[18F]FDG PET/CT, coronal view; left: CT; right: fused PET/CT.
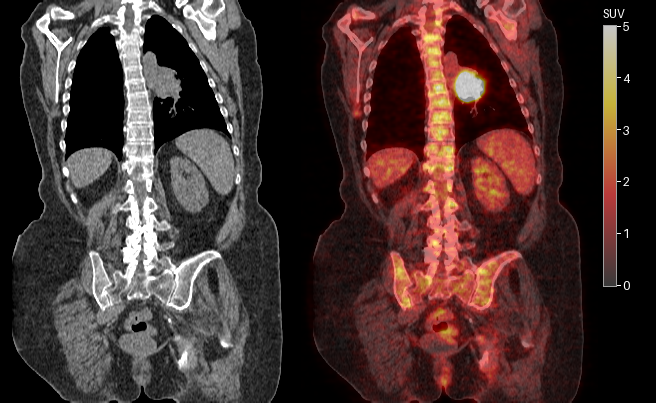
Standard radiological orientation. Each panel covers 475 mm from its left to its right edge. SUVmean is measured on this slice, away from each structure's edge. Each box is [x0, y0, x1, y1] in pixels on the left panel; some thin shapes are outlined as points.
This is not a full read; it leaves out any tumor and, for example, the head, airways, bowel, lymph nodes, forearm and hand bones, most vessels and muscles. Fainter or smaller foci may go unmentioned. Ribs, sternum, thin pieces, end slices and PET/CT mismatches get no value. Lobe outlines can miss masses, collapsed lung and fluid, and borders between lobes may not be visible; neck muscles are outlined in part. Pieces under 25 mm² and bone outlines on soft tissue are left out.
The plane lies in the back part of the trunk.
| Structure | Location | Uptake |
|---|---|---|
| left kidney | [170, 156, 207, 211] | mean SUV 2.1, similar to the liver |
| liver | [66, 148, 111, 186] | mean SUV 1.9 |
| lower lobe of the left lung | [153, 77, 229, 151] | mean SUV 0.5, well below the liver |
| lower lobe of the right lung | [65, 64, 123, 158] | mean SUV 0.5, well below the liver |
| upper lobe of the left lung | [143, 15, 205, 78] | mean SUV 0.5, well below the liver |
| upper lobe of the right lung | [73, 28, 119, 78] | mean SUV 0.5, well below the liver |
| spleen | [176, 129, 234, 194] | mean SUV 1.9, similar to the liver |
| aorta | [143, 52, 158, 89] | mean SUV 1.6, below the liver |
| right paraspinal muscles | [99, 221, 125, 258] and [106, 0, 119, 10] | mean SUV 0.8 |
| left gluteus maximus | [198, 328, 243, 398] | mean SUV 0.6 |
| right gluteus maximus | [55, 277, 108, 391] | mean SUV 0.6 |
| left gluteus medius | [195, 261, 237, 333] | mean SUV 0.6 |
| right gluteus medius | [81, 257, 92, 288] | mean SUV 0.9 |
| left psoas muscle | [157, 184, 165, 207] | - |
| left iliac bone | outline 210,249 217,251 219,258 213,258 201,266 192,281 189,305 180,310 169,305 173,291 176,288 174,270 181,262 | mean SUV 2.4 |
| left ischium | [177, 349, 187, 368] | - |
| right iliac bone | [89, 251, 109, 308] | mean SUV 2.5 |
| sacrum | [107, 259, 173, 305] | mean SUV 2.2 |
| left clavicle | [176, 0, 187, 6] | - |
| right clavicle | [51, 7, 72, 20] | mean SUV 1.5 |
| left femur | [221, 339, 227, 346] | - |
| left humerus | [201, 0, 223, 18] | mean SUV 0.9 |
| left scapula | [183, 4, 214, 40] | mean SUV 1.8 |
| right scapula | outline 45,13 49,15 47,24 49,32 52,32 62,43 70,37 69,42 59,52 56,100 58,52 49,37 37,27 38,19 | mean SUV 1.3 |
| vertebrae (parts of 17 levels) | [121, 0, 140, 3] and [132, 2, 150, 12] and [117, 6, 123, 16] and [134, 13, 140, 27] and [107, 15, 123, 25] and [119, 26, 140, 42] and [121, 43, 139, 57] and [123, 56, 140, 70] and [124, 67, 142, 83] and [126, 81, 146, 96] and [127, 96, 150, 110] and [127, 111, 152, 125] and [127, 126, 153, 140] and [124, 142, 152, 158] and [126, 159, 152, 175] and [145, 178, 151, 190] and [124, 180, 132, 192] and outline 129,195 136,202 138,210 138,222 135,228 133,228 130,209 113,211 115,204 122,204 129,198 and [143, 197, 156, 222] and outline 151,214 159,223 163,219 166,221 169,228 157,230 154,226 149,245 145,239 145,234 141,231 135,246 131,245 131,234 139,225 141,227 149,225 and [126, 216, 131, 228] and outline 153,232 155,232 156,243 159,246 168,244 169,242 172,242 172,246 164,248 163,250 159,250 155,246 147,256 143,250 143,244 150,245 153,239 and [124, 236, 140, 258] | mean SUV 2.9 |
| right ribs | [92, 17, 107, 25] and [112, 30, 117, 35] and [116, 39, 120, 50] and [77, 41, 85, 48] and [68, 62, 74, 72] and [65, 79, 70, 89] and [63, 94, 69, 102] and [63, 105, 69, 115] and [61, 120, 65, 130] and [60, 141, 64, 149] and [63, 167, 67, 175] and [71, 193, 76, 201] | - |
| left ribs | [151, 4, 160, 10] and [143, 15, 148, 18] and [173, 24, 181, 33] and [140, 26, 143, 33] and [188, 43, 196, 51] and [200, 62, 206, 70] and [208, 79, 214, 87] and [215, 94, 222, 102] and [220, 107, 226, 117] and [227, 124, 231, 132] and [234, 146, 237, 155] and [235, 174, 239, 183] | - |
There is a focus of increased uptake in the chest, left of the midline, next to the lower lobe of the left lung and the upper lobe of the left lung (peak above the display maximum of SUV 5), at [154, 69, 184, 102].